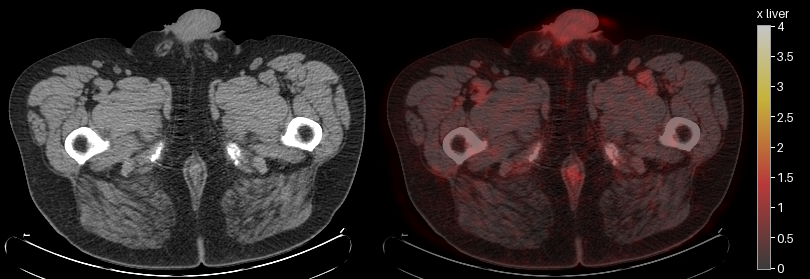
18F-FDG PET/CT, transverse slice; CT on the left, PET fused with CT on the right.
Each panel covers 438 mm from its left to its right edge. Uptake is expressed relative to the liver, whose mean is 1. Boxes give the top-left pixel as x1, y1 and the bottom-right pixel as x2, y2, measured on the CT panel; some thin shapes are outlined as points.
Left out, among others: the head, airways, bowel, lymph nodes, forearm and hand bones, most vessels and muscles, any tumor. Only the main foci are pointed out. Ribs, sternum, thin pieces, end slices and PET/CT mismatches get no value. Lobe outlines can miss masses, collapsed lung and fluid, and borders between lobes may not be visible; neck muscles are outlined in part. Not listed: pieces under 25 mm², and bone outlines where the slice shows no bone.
The slice passes through the pelvis.
The left gluteus maximus is at x1=224 y1=169 x2=310 y2=238, mean uptake 0.2 times the liver's. Right gluteus maximus x1=77 y1=181 x2=172 y2=246: mean uptake 0.2 times the liver's. The left ischium is at x1=227 y1=143 x2=239 y2=163. Right ischium: x1=150 y1=143 x2=162 y2=160. The left femur is at x1=281 y1=117 x2=321 y2=150, mean uptake 0.3 times the liver's. Right femur x1=65 y1=127 x2=109 y2=164: mean uptake 0.4 times the liver's.